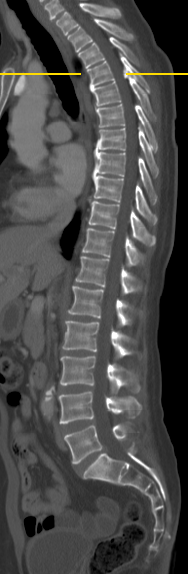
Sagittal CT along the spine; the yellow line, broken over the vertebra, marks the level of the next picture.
The line runs through the body of T4.
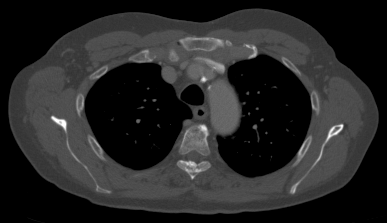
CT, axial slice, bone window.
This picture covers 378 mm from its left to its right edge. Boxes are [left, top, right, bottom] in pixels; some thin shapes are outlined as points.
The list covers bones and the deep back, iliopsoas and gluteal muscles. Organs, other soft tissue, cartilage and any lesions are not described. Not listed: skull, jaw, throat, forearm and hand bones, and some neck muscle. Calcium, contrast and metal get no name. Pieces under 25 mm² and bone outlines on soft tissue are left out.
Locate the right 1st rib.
At [129, 50, 151, 61].
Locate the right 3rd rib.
At [75, 93, 84, 115].
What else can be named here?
Left 4th rib: [294, 135, 312, 165]
Right 2nd rib: [89, 65, 107, 77]
Sternum: [177, 37, 226, 51]
T4 vertebra: [179, 125, 210, 155] and [177, 162, 210, 177]
Left 2nd rib: [282, 56, 299, 74]
Left scapula: outline 336,124 342,124 342,129 325,144 320,159 297,185 294,192 290,192 291,187 315,161 329,129
Left 3rd rib: [311, 90, 319, 112]
Right 4th rib: [88, 135, 104, 158]
Right clavicle: [168, 47, 179, 60]
Right scapula: outline 52,116 66,121 67,139 72,152 88,169 95,182 107,191 96,189 92,177 69,151 66,144 66,135 62,128 52,121
Part of T5: [179, 159, 207, 167]
Right deep back muscles: [159, 169, 188, 188]
Left deep back muscles: [197, 170, 227, 189]